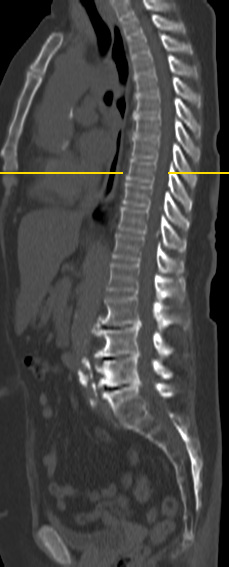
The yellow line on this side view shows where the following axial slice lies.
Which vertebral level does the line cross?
The line crosses the T9 vertebral body.
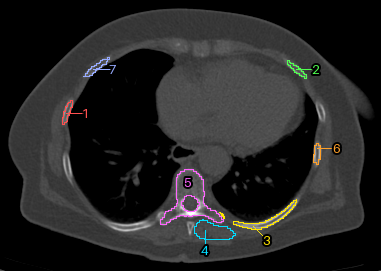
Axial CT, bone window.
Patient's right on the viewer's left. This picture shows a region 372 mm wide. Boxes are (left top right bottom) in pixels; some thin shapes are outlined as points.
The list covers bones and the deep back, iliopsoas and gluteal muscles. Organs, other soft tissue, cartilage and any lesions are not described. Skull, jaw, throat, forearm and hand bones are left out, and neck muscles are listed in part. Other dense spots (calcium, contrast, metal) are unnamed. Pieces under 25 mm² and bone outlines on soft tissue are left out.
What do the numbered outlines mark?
1: right 7th rib
2: left 6th rib
3: left 9th rib
4: left deep back muscles
5: T9 vertebra
6: left 8th rib
7: right 6th rib
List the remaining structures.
Part of T8: (187 220 193 233)
Left 7th rib: (316 102 324 122)
Right 8th rib: (63 154 72 184)
Right 9th rib: outline 161,211 164,213 158,221 136,230 117,230 105,222 137,223 148,219 152,220
Sternum: (192 42 209 55)
Right deep back muscles: (150 220 186 239)